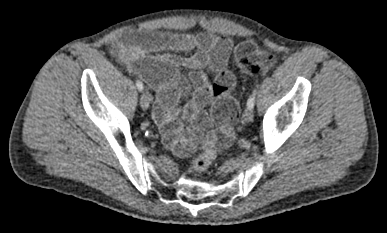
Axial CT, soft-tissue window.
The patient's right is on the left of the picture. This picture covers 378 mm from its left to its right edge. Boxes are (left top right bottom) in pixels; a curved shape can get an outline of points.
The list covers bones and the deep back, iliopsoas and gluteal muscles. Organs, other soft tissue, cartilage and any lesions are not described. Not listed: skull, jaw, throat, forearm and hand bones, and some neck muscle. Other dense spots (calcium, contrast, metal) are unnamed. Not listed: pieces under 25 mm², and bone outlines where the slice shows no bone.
Pelvic level.
[{"structure": "left ilium", "location": "(263 76 310 152) and (243 163 262 194)"}, {"structure": "right ilium", "location": "outline 85,69 93,72 101,91 127,118 131,142 141,153 145,183 139,189 129,179 105,133 83,106 82,75"}, {"structure": "sacrum", "location": "(143 161 242 214)"}, {"structure": "right deep back muscles", "location": "(165 204 181 209)"}, {"structure": "left gluteus maximus", "location": "outline 340,157 351,159 347,171 339,179 297,189 256,208 240,211 239,206 246,198 280,173"}, {"structure": "right gluteus maximus", "location": "outline 38,152 71,153 101,164 131,184 153,208 139,208 81,180 48,171 35,159"}, {"structure": "left gluteus medius", "location": "(279 75 362 166)"}, {"structure": "right gluteus medius", "location": "outline 46,70 56,72 59,105 67,122 100,149 111,153 114,163 74,149 42,149 29,143 26,134 29,107 38,78"}, {"structure": "left gluteus minimus", "location": "(292 75 328 140)"}, {"structure": "right gluteus minimus", "location": "outline 66,64 76,69 77,97 88,117 104,135 102,143 83,131 66,111 62,88"}, {"structure": "left iliopsoas", "location": "(257 50 316 108)"}, {"structure": "right iliopsoas", "location": "(80 49 134 111)"}]